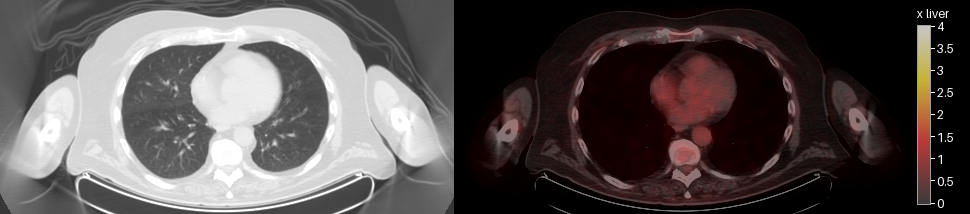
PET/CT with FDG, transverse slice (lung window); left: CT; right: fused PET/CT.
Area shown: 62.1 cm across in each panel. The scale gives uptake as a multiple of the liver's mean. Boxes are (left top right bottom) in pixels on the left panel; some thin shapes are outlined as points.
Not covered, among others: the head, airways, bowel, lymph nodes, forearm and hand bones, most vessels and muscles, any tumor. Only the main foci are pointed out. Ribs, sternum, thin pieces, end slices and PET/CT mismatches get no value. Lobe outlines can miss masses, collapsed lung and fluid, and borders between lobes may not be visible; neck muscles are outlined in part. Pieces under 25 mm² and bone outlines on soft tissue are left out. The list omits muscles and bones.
The slice passes through the chest.
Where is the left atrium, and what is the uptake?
At (211 99 254 124); mean uptake 0.8 times the liver's.
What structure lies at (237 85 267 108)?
Left ventricle.
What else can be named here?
Left upper lobe: (240 41 325 111); mean uptake 0.1 times the liver's
Right middle lobe: (121 42 223 114); mean uptake 0.2 times the liver's
Myocardium: (243 69 279 112); mean uptake 0.5 times the liver's
Left lower lobe: (252 89 328 171); mean uptake 0.2 times the liver's
Right atrium: (191 69 216 106); mean uptake 0.7 times the liver's
Right ventricle: (223 56 260 80); mean uptake 0.6 times the liver's
Aorta: (233 126 253 146) and (222 81 231 95); mean uptake 0.8 times the liver's
Right lower lobe: (122 104 214 179); mean uptake 0.2 times the liver's